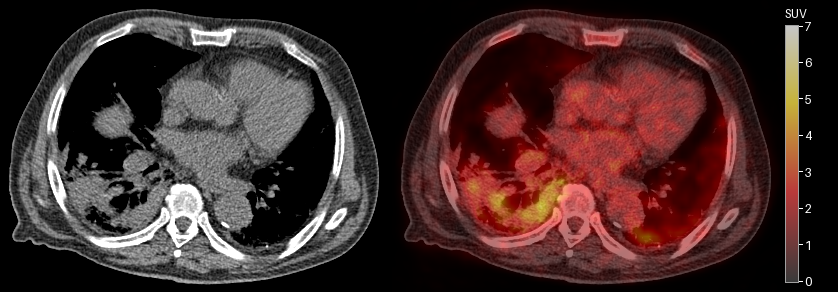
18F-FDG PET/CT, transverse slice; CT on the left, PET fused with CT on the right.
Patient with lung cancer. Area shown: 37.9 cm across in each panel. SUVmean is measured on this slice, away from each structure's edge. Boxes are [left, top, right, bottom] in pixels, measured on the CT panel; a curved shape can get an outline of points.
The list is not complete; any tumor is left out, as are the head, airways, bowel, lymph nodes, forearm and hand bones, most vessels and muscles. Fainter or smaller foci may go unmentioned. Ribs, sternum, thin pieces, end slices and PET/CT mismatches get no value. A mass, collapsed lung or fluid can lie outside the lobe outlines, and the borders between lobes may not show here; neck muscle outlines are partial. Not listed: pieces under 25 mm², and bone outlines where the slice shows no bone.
Lower chest and upper abdomen.
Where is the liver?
At [100, 111, 124, 133].
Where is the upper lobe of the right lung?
At [123, 34, 198, 81].
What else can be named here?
Left ribs: [288, 45, 316, 67] and [333, 117, 343, 178] and outline 205,213 215,234 241,254 241,257 234,257 213,246 200,226 200,220 and outline 320,214 323,214 323,218 312,235 301,246 279,258 280,254 287,250 291,239
Right paraspinal muscles: [131, 236, 172, 257]; mean SUV 1.0
Left scapula: [326, 209, 345, 228]
Right ribs: [96, 25, 129, 46] and [48, 88, 64, 133] and outline 50,162 55,167 64,190 65,197 62,203 67,213 57,201 51,186 50,171 48,170 and outline 163,209 167,214 166,222 139,243 102,246 91,240 121,238 141,231 155,222
Left paraspinal muscles: [183, 241, 229, 267]; mean SUV 1.0
Aorta: [183, 81, 224, 120] and [214, 193, 252, 227]; mean SUV 2.1
Sternum: [191, 28, 229, 45]
Right atrium: [167, 77, 187, 112]; mean SUV 2.0
Upper lobe of the left lung: outline 313,73 326,97 333,128 332,164 326,186 316,204 284,181 256,175 256,171 269,168 290,146 313,112; mean SUV 1.2
Middle lobe of the right lung: [59, 37, 162, 149]; mean SUV 0.7
Vertebrae (parts of three levels): [174, 185, 199, 201] and [168, 218, 176, 230] and [188, 221, 196, 230] and [168, 230, 196, 246] and [174, 250, 179, 257]
Right ventricle: [214, 59, 279, 103]; mean SUV 1.6
Left ventricle: [245, 93, 296, 143]; mean SUV 1.9
Heart muscle: [239, 79, 312, 158]; mean SUV 1.6
Left atrium: [176, 130, 246, 178]; mean SUV 2.2
There is a focus of increased uptake in the lower chest or upper abdomen, right of the midline, next to a right rib (SUV up to 5.2 here), at [125, 176, 175, 223]. There is a focus of increased uptake in the lower chest or upper abdomen, right of the midline (SUV up to 4.6 here), at [97, 192, 120, 220]. A focus of increased uptake lies in the lower chest or upper abdomen, left of the midline, at [242, 229, 263, 242]; SUV up to 4.2 here. Focal uptake in the lower chest or upper abdomen, right of the midline, at [77, 181, 86, 192]: SUV up to 3.9 here.